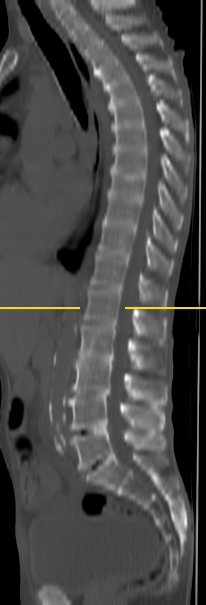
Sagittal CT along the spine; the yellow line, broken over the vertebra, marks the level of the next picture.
Level: L1.
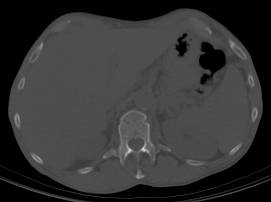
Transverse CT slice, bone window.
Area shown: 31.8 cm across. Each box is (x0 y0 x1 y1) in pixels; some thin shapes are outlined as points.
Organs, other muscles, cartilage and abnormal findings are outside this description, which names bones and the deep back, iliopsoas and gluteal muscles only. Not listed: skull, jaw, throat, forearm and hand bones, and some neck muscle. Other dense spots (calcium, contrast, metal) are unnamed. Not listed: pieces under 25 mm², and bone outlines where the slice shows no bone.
The part of T12 is at (136 171 143 178). The L1 vertebra is at (114 111 169 164). Left 8th rib: (231 43 245 58). Left 9th rib: (249 75 253 86). The left 10th rib is at (252 108 257 121). Left 11th rib at (229 143 241 154). The left 12th rib is at (186 160 203 165). Right 8th rib: (29 44 41 62). Right 9th rib: (18 78 24 89). The right 10th rib is at (14 113 19 127). Right 11th rib at (31 153 42 163). Right 12th rib: (78 167 91 172). Left deep back muscles at (145 155 194 182). The right deep back muscles are at (69 162 134 189).